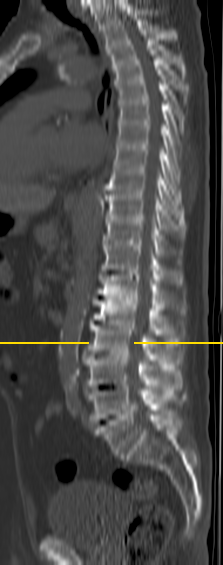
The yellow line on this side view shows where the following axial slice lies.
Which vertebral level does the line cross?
Level: L3.
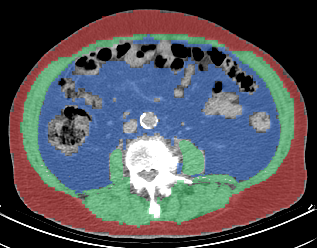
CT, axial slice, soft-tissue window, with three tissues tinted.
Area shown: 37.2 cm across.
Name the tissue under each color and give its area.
Green: skeletal muscle, 152 cm²
Red: subcutaneous fat, 189 cm²
Blue: visceral fat, 243 cm²